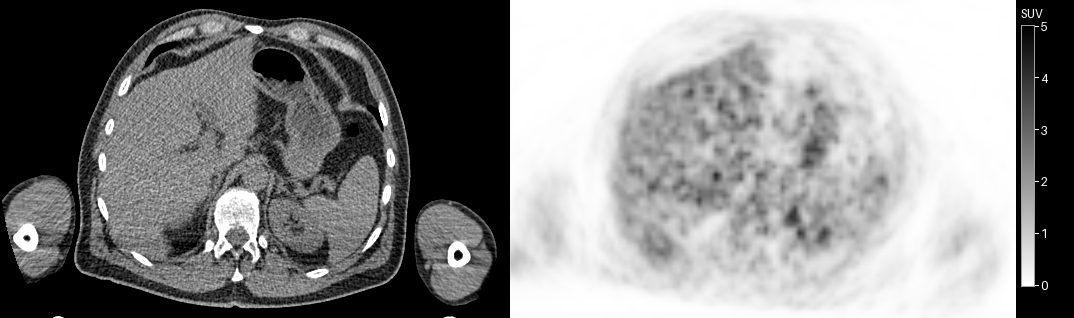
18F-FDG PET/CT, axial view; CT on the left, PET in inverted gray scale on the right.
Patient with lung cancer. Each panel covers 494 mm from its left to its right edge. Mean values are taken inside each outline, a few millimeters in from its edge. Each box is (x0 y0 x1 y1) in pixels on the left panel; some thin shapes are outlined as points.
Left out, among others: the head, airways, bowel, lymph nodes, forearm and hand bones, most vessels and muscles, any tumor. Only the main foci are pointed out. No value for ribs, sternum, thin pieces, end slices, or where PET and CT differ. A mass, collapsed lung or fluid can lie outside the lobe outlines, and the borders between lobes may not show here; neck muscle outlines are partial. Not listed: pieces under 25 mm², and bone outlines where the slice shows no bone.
The slice passes through the abdomen.
Left adrenal gland: (277 180 290 193). The right adrenal gland is at (208 173 222 196). Left kidney, (269 199 322 252), SUVmean 2.4, above the liver. Right kidney at (171 219 182 229). The liver is at (103 37 256 258), SUVmean 1.9. Right middle lobe: (147 43 171 61). Left upper lobe at (372 110 379 118). Spleen, (304 156 379 261), SUVmean 1.5, below the liver. Stomach, (251 47 340 178), SUVmean 1.5, below the liver. Aorta, (243 165 268 189), SUVmean 2.0, similar to the liver. Inferior vena cava at (212 154 233 173). The portal and splenic vein is at outline 209,130 214,133 213,149 203,150 197,155 184,159 181,156 184,153 196,151 200,146 198,144 200,137. Left deep back muscles (244 259 307 293): SUVmean 0.8. Right deep back muscles (163 256 230 287): SUVmean 0.8. Left humerus (448 241 469 267): SUVmean 0.4. Right humerus, (14 223 37 250), SUVmean 0.7. The sternum is at (247 26 261 33). Vertebrae (parts of two levels) (214 193 259 260) and (232 270 242 280): SUVmean 1.9. The right ribs are at (120 76 130 93) and (106 119 113 133) and (100 153 105 169) and (98 197 106 218) and (206 240 215 250) and (131 251 150 264). Left ribs at (378 102 387 124) and (388 148 394 166) and (383 185 390 203) and (365 228 380 249) and (258 236 266 246) and (308 268 328 276).